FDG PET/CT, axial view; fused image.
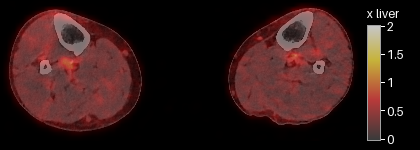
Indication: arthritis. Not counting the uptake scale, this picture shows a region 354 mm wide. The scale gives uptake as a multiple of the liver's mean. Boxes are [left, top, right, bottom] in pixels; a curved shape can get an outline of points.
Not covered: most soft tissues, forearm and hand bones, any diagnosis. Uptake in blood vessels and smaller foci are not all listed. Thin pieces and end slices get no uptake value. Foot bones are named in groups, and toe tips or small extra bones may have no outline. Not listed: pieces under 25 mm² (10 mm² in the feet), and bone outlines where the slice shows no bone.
Lower legs.
Left fibula at [313, 59, 324, 74]. Right fibula: [40, 59, 51, 74]. The left tibia is at [276, 10, 314, 51], about 0.1 x liver. Right tibia, [53, 12, 89, 54], about 0.1 x liver.